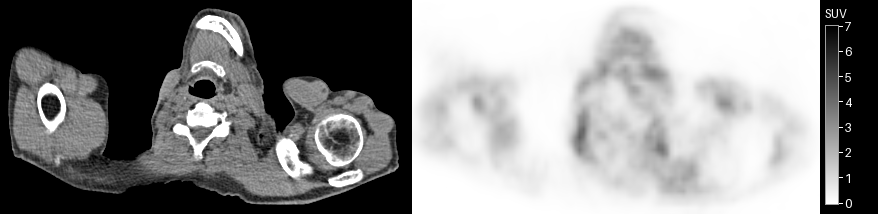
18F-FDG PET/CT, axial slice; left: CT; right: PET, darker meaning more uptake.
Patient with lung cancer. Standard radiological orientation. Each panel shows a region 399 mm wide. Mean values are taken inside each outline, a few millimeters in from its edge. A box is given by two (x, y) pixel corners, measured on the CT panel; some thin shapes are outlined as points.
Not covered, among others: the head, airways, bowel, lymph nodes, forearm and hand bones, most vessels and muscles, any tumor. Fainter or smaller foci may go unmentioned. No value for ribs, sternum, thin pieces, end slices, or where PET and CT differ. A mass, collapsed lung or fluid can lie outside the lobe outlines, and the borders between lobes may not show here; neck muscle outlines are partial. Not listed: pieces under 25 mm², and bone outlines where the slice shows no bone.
Level of the middle cervical spine.
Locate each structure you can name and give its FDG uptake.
The left deep back muscles (part) are at (211, 150)-(221, 161). The left clavicle is at (277, 139)-(312, 178), SUVmean about 0.9. Left humerus (315, 114)-(362, 165): SUVmean about 0.2. The right humerus is at (38, 82)-(64, 130), SUVmean about 0.8. Left scapula (328, 170)-(361, 186): SUVmean about 0.3. Cervical vertebrae (parts of two levels) outline (197, 104) (208, 105) (218, 115) (225, 112) (224, 120) (230, 122) (227, 134) (212, 135) (208, 139) (201, 150) (201, 158) (195, 158) (194, 147) (183, 133) (190, 135) (195, 142) (201, 142) (221, 127) (223, 121) (217, 117) (216, 123) (207, 126) (189, 123) (188, 113) and (174, 124)-(188, 134): SUVmean about 1.1.
A focus of increased uptake lies at the level of the middle of the neck, right of the midline, beside the spine, at (161, 111)-(175, 154); peak SUV 4.4 in this picture. Focal uptake at the level of the middle of the neck, far left of the midline, at (234, 135)-(255, 156): peak SUV 3.8 in this picture. There is a focus of increased uptake at the level of the middle of the neck, left of the midline, in front of the spine (peak SUV 3.3 in this picture), at (231, 65)-(251, 80). Focal uptake at the level of the middle of the neck, near the midline, in front of the spine, at (187, 64)-(196, 75): peak SUV 3.1 in this picture. A focus of increased uptake lies in the left arm or shoulder, at (307, 98)-(318, 107); peak SUV 3.0 in this picture. A focus of increased uptake lies at the level of the middle of the neck, over 4 cm in front of the spine, at (213, 33)-(227, 43); peak SUV 2.8 in this picture.